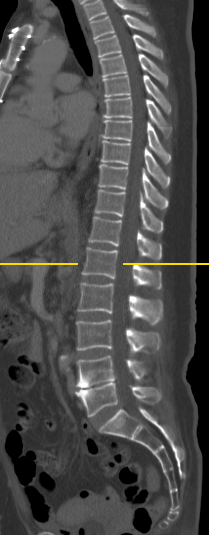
Sagittal CT along the spine; the yellow line, broken over the vertebra, marks the level of the next picture.
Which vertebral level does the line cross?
The line runs through the body of L1.
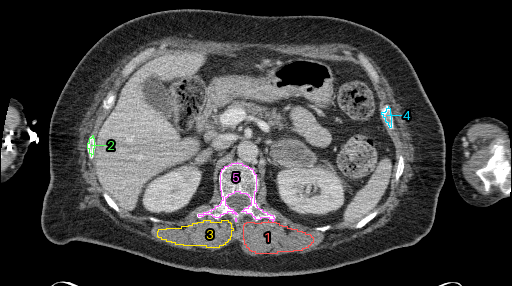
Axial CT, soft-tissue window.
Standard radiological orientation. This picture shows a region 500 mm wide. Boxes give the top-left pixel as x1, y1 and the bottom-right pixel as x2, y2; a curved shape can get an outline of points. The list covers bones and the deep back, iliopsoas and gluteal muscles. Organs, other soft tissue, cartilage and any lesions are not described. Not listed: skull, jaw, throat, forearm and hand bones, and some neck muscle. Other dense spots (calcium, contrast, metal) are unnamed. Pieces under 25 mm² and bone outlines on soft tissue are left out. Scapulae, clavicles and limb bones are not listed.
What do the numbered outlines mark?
1: left deep back muscles
2: right 10th rib
3: right deep back muscles
4: left 9th rib
5: L1 vertebra
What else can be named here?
Left 10th rib: x1=397 y1=157 x2=402 y2=177
Left 11th rib: x1=358 y1=212 x2=376 y2=225
Left 12th rib: x1=318 y1=226 x2=330 y2=230
Right 11th rib: x1=104 y1=194 x2=117 y2=208